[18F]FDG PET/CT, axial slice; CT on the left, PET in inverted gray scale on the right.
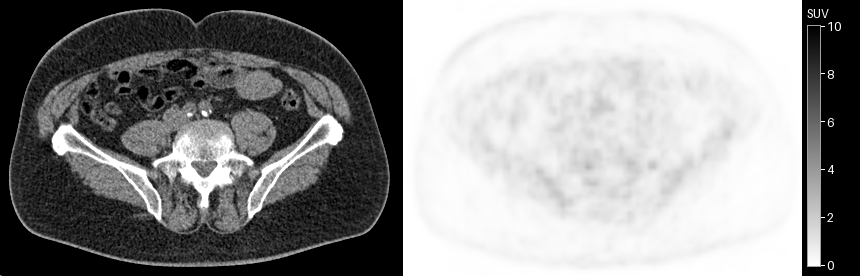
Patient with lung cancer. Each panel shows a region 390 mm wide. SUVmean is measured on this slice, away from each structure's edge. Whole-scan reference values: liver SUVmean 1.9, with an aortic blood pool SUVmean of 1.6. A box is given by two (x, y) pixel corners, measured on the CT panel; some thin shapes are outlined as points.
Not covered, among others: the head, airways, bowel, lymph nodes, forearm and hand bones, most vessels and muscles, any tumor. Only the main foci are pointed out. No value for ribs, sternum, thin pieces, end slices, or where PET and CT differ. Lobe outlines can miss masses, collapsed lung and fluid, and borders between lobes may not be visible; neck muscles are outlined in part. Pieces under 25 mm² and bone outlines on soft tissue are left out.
Level of the iliac crests.
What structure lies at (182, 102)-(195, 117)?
Right common iliac artery.
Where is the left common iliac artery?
At (199, 101)-(212, 115).
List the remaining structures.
Left psoas: (232, 112)-(272, 151); SUVmean 1.0
Left ilium: outline (326, 114) (333, 115) (342, 126) (341, 139) (336, 143) (323, 143) (291, 163) (276, 178) (259, 211) (249, 219) (249, 194) (263, 169) (295, 151); SUVmean 1.3
Left deep back muscles: (212, 190)-(244, 229); SUVmean 0.9
Vertebra: (154, 134)-(252, 206); SUVmean 1.5
Right gluteus medius: (65, 155)-(141, 205); SUVmean 0.8
Right iliacus: (107, 150)-(129, 160)
Left iliacus: (270, 155)-(277, 160)
Right deep back muscles: (162, 184)-(198, 229); SUVmean 0.8
Left gluteus medius: (269, 146)-(329, 202); SUVmean 0.7
Right psoas: (124, 121)-(168, 154); SUVmean 0.9
Right ilium: outline (61, 125) (70, 125) (97, 151) (144, 172) (161, 203) (159, 220) (148, 211) (139, 192) (116, 168) (75, 151) (56, 153) (51, 137); SUVmean 1.2